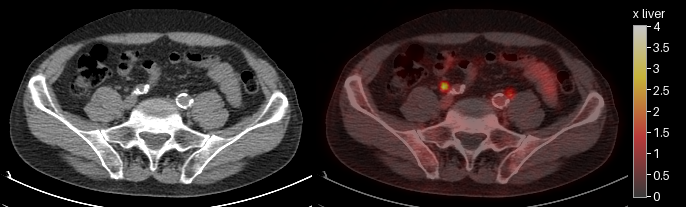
[18F]FDG PET/CT, axial slice; left: CT; right: fused PET/CT.
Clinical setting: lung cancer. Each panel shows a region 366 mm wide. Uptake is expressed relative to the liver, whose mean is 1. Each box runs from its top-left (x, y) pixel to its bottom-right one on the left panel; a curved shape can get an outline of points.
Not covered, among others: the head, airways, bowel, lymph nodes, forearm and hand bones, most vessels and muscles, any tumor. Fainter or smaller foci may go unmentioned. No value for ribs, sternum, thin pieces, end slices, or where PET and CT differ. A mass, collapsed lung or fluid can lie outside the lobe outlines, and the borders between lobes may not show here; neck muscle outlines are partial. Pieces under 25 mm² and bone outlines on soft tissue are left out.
Pelvic level.
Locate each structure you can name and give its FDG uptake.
The left iliac artery is at (176, 94) to (192, 108). Right iliac artery at (133, 85) to (148, 94). Left iliac vein: (167, 99) to (174, 104). The right iliac vein is at (123, 95) to (135, 108). The left paraspinal muscles are at (158, 157) to (179, 182), about 0.2 x liver. Right paraspinal muscles (125, 153) to (147, 179): about 0.2 x liver. The left gluteus maximus is at (200, 165) to (240, 181), about 0.3 x liver. Right gluteus maximus, (63, 157) to (102, 177), about 0.3 x liver. Left gluteus medius, (212, 121) to (285, 166), about 0.3 x liver. Right gluteus medius outline (27, 107) (38, 110) (70, 132) (95, 153) (96, 159) (80, 157) (38, 138) (29, 127): about 0.3 x liver. Left iliopsoas muscle (191, 92) to (265, 135): about 0.3 x liver. The right iliopsoas muscle is at (66, 88) to (121, 129), about 0.3 x liver. The left iliac bone is at outline (275, 92) (280, 92) (287, 101) (278, 121) (248, 131) (217, 152) (190, 182) (181, 181) (184, 164) (210, 137) (229, 139) (254, 125), about 0.5 x liver. The right iliac bone is at outline (38, 75) (43, 76) (53, 106) (65, 119) (82, 131) (99, 131) (121, 161) (121, 177) (112, 177) (97, 153) (81, 136) (34, 104) (29, 81), about 0.6 x liver. The sacrum is at (102, 111) to (208, 166), about 0.5 x liver.
Further areas of uptake in the abdomen or pelvis: (125, 82) to (131, 89); up to 3.3 x liver.